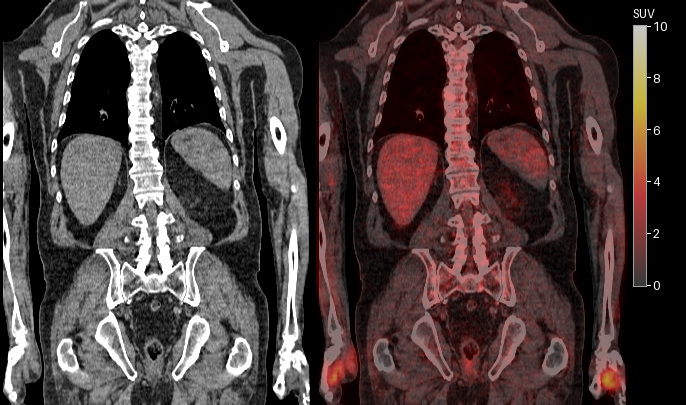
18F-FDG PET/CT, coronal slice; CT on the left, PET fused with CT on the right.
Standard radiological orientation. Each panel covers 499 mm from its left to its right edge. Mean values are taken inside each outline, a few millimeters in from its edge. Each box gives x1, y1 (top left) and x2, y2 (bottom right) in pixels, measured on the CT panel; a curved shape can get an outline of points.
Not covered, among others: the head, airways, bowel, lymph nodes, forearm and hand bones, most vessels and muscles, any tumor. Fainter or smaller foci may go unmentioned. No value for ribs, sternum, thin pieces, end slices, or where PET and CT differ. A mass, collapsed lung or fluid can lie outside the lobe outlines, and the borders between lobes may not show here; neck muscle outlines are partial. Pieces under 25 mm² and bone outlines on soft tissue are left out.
The plane lies in the back part of the trunk.
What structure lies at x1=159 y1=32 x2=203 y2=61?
Left upper lobe, SUVmean about 0.5.
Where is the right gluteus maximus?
At x1=55 y1=304 x2=62 y2=323 and x1=69 y1=397 x2=72 y2=404.
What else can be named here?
Right scapula: outline 80,2 84,2 84,5 80,7 76,20 67,26 61,39 59,53 57,57 55,57 52,53 54,43 59,40 68,22 74,20 79,10
Left gluteus medius: x1=196 y1=253 x2=253 y2=335; SUVmean about 0.7
Right lower lobe: x1=58 y1=67 x2=128 y2=147; SUVmean about 0.6
Sacrum: x1=121 y1=261 x2=184 y2=299; SUVmean about 1.6
Left psoas: x1=166 y1=186 x2=182 y2=215; SUVmean about 0.8
Right gluteus medius: x1=58 y1=253 x2=107 y2=338; SUVmean about 0.7
Right upper lobe: x1=73 y1=32 x2=128 y2=85; SUVmean about 0.5
Left deep back muscles: x1=145 y1=2 x2=164 y2=27; SUVmean about 0.9
Right humerus: x1=2 y1=122 x2=13 y2=160; SUVmean about 1.0
Right femur: x1=57 y1=337 x2=78 y2=374; SUVmean about 0.4
Left ilium: x1=183 y1=246 x2=203 y2=305; SUVmean about 1.6
Left humerus: x1=270 y1=116 x2=285 y2=153 and x1=291 y1=186 x2=296 y2=192; SUVmean about 0.9
Liver: x1=60 y1=135 x2=121 y2=224; SUVmean about 2.4
Left scapula: outline 188,2 193,2 194,4 202,4 203,2 207,2 207,3 209,4 209,6 207,6 206,8 204,8 203,9 202,11 203,13 203,16 205,19 207,19 208,21 213,22 213,23 215,24 218,30 218,33 220,36 220,38 221,39 224,39 224,40 226,41 228,45 228,48 226,51 221,51 221,49 220,48 220,43 219,42 219,36 218,35 218,32 216,31 215,29 214,29 212,25 210,25 210,24 208,23 207,21 205,21 204,20 204,17 202,16 202,15 200,14 199,12 197,12 196,9 194,8 194,7 192,5 188,5; SUVmean about 1.1
Left lower lobe: x1=157 y1=49 x2=224 y2=138; SUVmean about 0.6
Left femur: x1=226 y1=337 x2=251 y2=376; SUVmean about 0.4
Spleen: x1=171 y1=127 x2=231 y2=188; SUVmean about 1.6
Left gluteus maximus: x1=222 y1=392 x2=240 y2=404; SUVmean about 0.6
Right ribs: x1=94 y1=19 x2=109 y2=27 and x1=112 y1=26 x2=123 y2=35 and x1=77 y1=36 x2=88 y2=48 and x1=126 y1=39 x2=131 y2=50 and x1=72 y1=54 x2=79 y2=65 and x1=68 y1=71 x2=73 y2=83 and x1=63 y1=92 x2=69 y2=104 and x1=59 y1=112 x2=64 y2=126 and x1=51 y1=139 x2=56 y2=151 and x1=51 y1=165 x2=54 y2=175 and x1=56 y1=191 x2=60 y2=201
Right ilium: x1=96 y1=247 x2=123 y2=306; SUVmean about 1.6
Left ribs: x1=161 y1=24 x2=176 y2=35 and x1=190 y1=32 x2=203 y2=42 and x1=151 y1=41 x2=157 y2=51 and x1=202 y1=49 x2=209 y2=59 and x1=208 y1=67 x2=215 y2=78 and x1=214 y1=86 x2=219 y2=100 and x1=219 y1=107 x2=224 y2=119 and x1=226 y1=129 x2=231 y2=141 and x1=233 y1=156 x2=236 y2=166 and x1=235 y1=180 x2=238 y2=188
Right ilium, acetabulum and ischium: x1=96 y1=313 x2=135 y2=380; SUVmean about 1.1
Right psoas: x1=117 y1=186 x2=132 y2=218; SUVmean about 0.5
Left hip bone: x1=171 y1=315 x2=208 y2=380; SUVmean about 1.2
Right gluteus minimus: x1=82 y1=324 x2=92 y2=335
Vertebrae (parts of 17 levels): x1=141 y1=0 x2=144 y2=3 and x1=141 y1=11 x2=143 y2=18 and x1=138 y1=22 x2=146 y2=31 and x1=122 y1=24 x2=140 y2=40 and x1=143 y1=24 x2=161 y2=40 and x1=131 y1=45 x2=151 y2=61 and x1=131 y1=60 x2=150 y2=74 and x1=132 y1=75 x2=150 y2=89 and x1=132 y1=90 x2=150 y2=104 and x1=132 y1=105 x2=152 y2=119 and x1=131 y1=122 x2=153 y2=136 and x1=130 y1=139 x2=156 y2=153 and x1=129 y1=154 x2=161 y2=173 and x1=130 y1=172 x2=162 y2=186 and x1=134 y1=191 x2=162 y2=207 and x1=157 y1=212 x2=173 y2=228 and x1=130 y1=214 x2=146 y2=228 and x1=155 y1=227 x2=168 y2=254 and x1=136 y1=229 x2=150 y2=254 and x1=177 y1=234 x2=182 y2=241 and x1=124 y1=238 x2=128 y2=241 and x1=136 y1=246 x2=150 y2=263 and x1=157 y1=246 x2=168 y2=263; SUVmean about 2.1
Right deep back muscles: x1=120 y1=2 x2=139 y2=27; SUVmean about 1.0
Left gluteus minimus: x1=211 y1=319 x2=225 y2=335
A focus of increased uptake lies in or next to an elbow, forearm or hand, at x1=285 y1=371 x2=300 y2=387; peak SUV 6.1 in this picture. Focal uptake in or next to an elbow, forearm or hand, at x1=14 y1=366 x2=23 y2=381: peak SUV 5.1 in this picture.